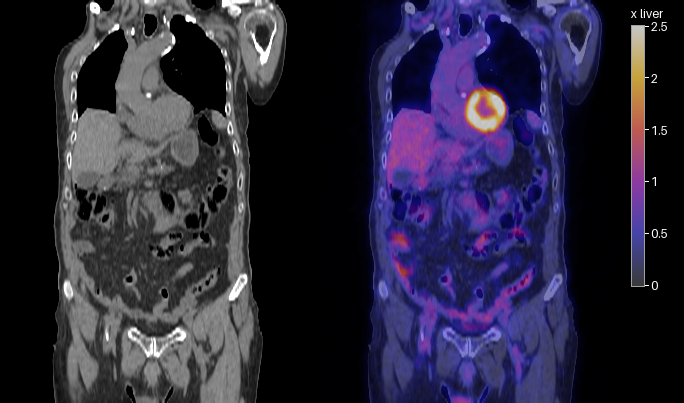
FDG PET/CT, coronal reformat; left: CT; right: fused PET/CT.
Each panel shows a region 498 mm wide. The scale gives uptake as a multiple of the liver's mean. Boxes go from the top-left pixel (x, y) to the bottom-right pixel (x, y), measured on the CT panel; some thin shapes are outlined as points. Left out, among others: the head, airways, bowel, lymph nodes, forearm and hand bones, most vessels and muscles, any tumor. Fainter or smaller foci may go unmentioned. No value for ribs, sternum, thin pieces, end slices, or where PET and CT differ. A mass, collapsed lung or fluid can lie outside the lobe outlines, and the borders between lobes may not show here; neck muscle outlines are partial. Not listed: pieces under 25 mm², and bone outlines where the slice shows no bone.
The plane lies in the front part of the trunk.
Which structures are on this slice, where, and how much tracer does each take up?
Gallbladder (75, 172) to (99, 186): mean uptake 0.4 times the liver's. The liver is at (72, 109) to (163, 180), mean uptake on this slice 1.0 times the whole liver's mean. Left lower lobe at (222, 112) to (224, 115). Right middle lobe at (85, 94) to (115, 111). The left upper lobe is at (161, 16) to (224, 111), mean uptake 0.2 times the liver's. Right upper lobe (78, 31) to (126, 111): mean uptake 0.2 times the liver's. The pancreas is at (117, 169) to (138, 183) and (161, 166) to (172, 174), mean uptake 0.6 times the liver's. Spleen: (211, 112) to (220, 124). The stomach is at (171, 131) to (197, 165), mean uptake 0.7 times the liver's. Myocardium, outline (162, 94) (180, 94) (181, 97) (185, 97) (188, 100) (190, 118) (186, 127) (182, 127) (181, 130) (173, 130) (172, 133) (165, 133) (149, 118) (149, 112) (155, 112) (157, 118) (168, 128) (175, 128) (185, 118) (184, 103) (180, 99) (162, 99) (157, 105) (153, 105) (154, 100) (157, 97) (161, 97), mean uptake 2.4 times the liver's. Right atrium, (115, 97) to (132, 124), mean uptake 0.7 times the liver's. The left ventricle is at (150, 100) to (184, 127), mean uptake 1.7 times the liver's. Right ventricle, (128, 112) to (164, 140), mean uptake 0.7 times the liver's. The aorta is at outline (161, 37) (170, 37) (170, 46) (162, 49) (156, 58) (151, 58) (149, 65) (143, 69) (139, 81) (139, 90) (142, 96) (145, 97) (146, 102) (142, 108) (134, 111) (126, 102) (123, 102) (117, 90) (116, 84) (122, 66) (142, 44) (147, 44) (148, 41) (160, 41), mean uptake 0.7 times the liver's. Left external iliac or femoral artery: (190, 309) to (194, 315). The right external iliac or femoral artery is at (103, 316) to (112, 349). Left external iliac or femoral vein at (183, 312) to (192, 330). The right external iliac or femoral vein is at (110, 319) to (120, 346). Portal and splenic vein: (130, 166) to (138, 171) and (157, 169) to (160, 174). Pulmonary artery, (142, 69) to (157, 90), mean uptake 0.7 times the liver's. Left gluteus minimus: (239, 291) to (243, 299). The left iliopsoas is at (196, 287) to (231, 352), mean uptake 0.3 times the liver's. The right iliopsoas is at (76, 297) to (99, 340), mean uptake 0.3 times the liver's. Left pubic bone, (154, 328) to (185, 355), mean uptake 0.4 times the liver's. Left ilium, (230, 275) to (246, 299), mean uptake 0.4 times the liver's. The right pubic bone is at (128, 328) to (152, 355), mean uptake 0.5 times the liver's. Right ilium at (64, 281) to (72, 299). Left clavicle: (222, 0) to (251, 5) and (253, 0) to (257, 2). Right clavicle: (91, 3) to (99, 11). Left humerus, (244, 9) to (275, 61), mean uptake 0.1 times the liver's. Left scapula: (256, 0) to (272, 11) and (229, 6) to (240, 15). Vertebra at (145, 0) to (154, 2). The right ribs are at (109, 25) to (118, 33) and (94, 44) to (98, 49) and (80, 56) to (84, 65) and (71, 72) to (77, 80) and (71, 91) to (76, 102) and (72, 109) to (77, 121) and (71, 131) to (75, 143) and (67, 153) to (70, 168) and (65, 187) to (70, 196). Left ribs at (186, 16) to (194, 24) and (206, 31) to (213, 40) and (221, 50) to (226, 55) and (225, 62) to (230, 71) and (225, 81) to (230, 90) and (225, 103) to (230, 115) and (228, 122) to (232, 133) and (233, 141) to (238, 155) and (238, 175) to (242, 190) and (239, 203) to (242, 211).